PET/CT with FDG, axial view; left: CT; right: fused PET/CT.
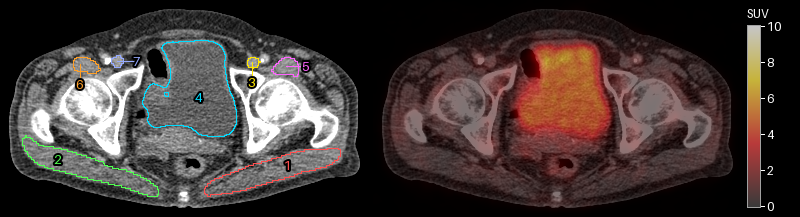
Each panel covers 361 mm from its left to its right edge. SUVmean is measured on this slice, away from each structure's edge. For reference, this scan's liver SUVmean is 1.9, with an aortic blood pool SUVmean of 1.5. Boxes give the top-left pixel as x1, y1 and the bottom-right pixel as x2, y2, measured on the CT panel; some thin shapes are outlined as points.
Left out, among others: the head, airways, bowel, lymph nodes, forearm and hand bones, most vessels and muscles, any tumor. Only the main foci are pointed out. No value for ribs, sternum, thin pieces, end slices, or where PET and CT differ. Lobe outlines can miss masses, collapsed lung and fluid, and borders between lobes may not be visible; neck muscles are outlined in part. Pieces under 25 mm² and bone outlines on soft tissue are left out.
Pelvic level.
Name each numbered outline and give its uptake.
1: left gluteus maximus, SUVmean 0.5
2: right gluteus maximus, SUVmean 0.6
3: left femoral vein
4: urinary bladder, peak SUV 6.6 in this picture
5: left iliopsoas, SUVmean 0.7
6: right iliopsoas, SUVmean 0.7
7: right femoral vein
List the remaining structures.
Left femoral artery: x1=259 y1=54 x2=269 y2=63
Right femoral artery: x1=101 y1=54 x2=110 y2=63
Left hip bone around the acetabulum: outline 229,68 254,71 264,77 261,87 251,94 250,105 257,116 279,126 277,135 253,153 246,150 248,117 242,96 232,85; SUVmean 1.1
Right acetabulum, superior pubic ramus and ischium: outline 140,65 141,81 125,97 116,136 119,150 113,155 97,144 88,128 91,123 112,114 119,104 106,79; SUVmean 1.0
Coccyx or lowest sacrum: x1=180 y1=191 x2=187 y2=201
Left femur: x1=255 y1=78 x2=338 y2=147; SUVmean 0.5
Right femur: x1=31 y1=78 x2=111 y2=142; SUVmean 0.5